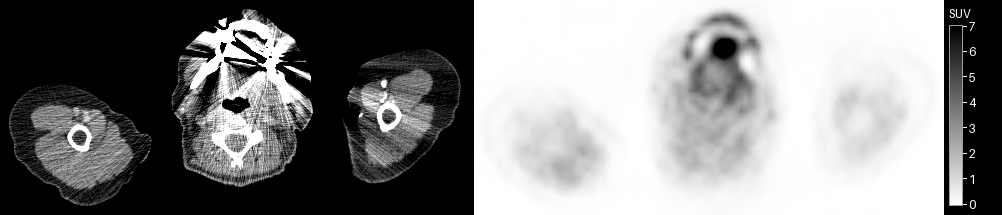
PET/CT with FDG, axial view; CT on the left, PET in inverted gray scale on the right.
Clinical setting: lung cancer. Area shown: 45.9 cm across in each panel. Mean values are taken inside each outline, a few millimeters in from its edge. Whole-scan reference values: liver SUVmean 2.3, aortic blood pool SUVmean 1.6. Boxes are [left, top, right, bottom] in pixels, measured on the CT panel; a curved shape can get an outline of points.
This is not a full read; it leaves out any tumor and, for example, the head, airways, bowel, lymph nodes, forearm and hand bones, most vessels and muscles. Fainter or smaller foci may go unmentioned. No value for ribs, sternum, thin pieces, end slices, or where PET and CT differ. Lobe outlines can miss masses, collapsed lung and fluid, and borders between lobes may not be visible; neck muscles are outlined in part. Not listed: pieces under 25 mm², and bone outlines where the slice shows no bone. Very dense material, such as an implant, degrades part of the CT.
Level of the middle cervical spine.
Left humerus, [377, 100, 400, 131], SUVmean 0.6. Right humerus, [68, 125, 91, 151], SUVmean 1.0. The cervical vertebrae (parts of two levels) are at [229, 115, 245, 124] and outline 226,124 233,132 224,135 225,146 231,152 241,152 248,143 248,133 242,132 246,125 250,127 249,133 255,130 261,132 261,140 252,144 242,156 242,166 232,163 234,158 212,140 214,133 223,132 218,125.
An area of increased uptake lies at the level of the middle of the neck, over 4 cm in front of the spine, covering [215, 34, 283, 106]; peak above SUV 7, the top of the scale. A focus of increased uptake lies at the level of the middle of the neck, over 4 cm in front of the spine, at [236, 15, 268, 26]; peak SUV 4.6 in this picture. A focus of increased uptake lies at the level of the middle of the neck, over 4 cm in front of the spine, at [210, 47, 217, 59]; peak SUV 4.4 in this picture.